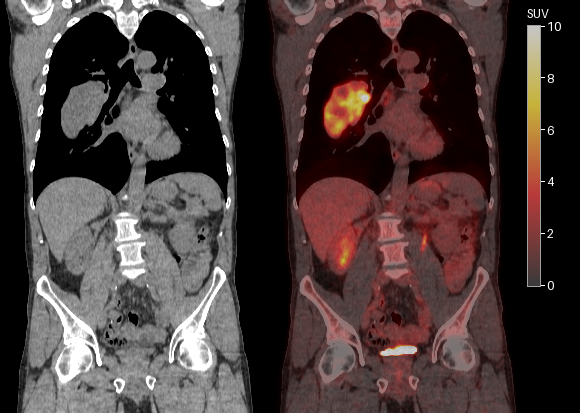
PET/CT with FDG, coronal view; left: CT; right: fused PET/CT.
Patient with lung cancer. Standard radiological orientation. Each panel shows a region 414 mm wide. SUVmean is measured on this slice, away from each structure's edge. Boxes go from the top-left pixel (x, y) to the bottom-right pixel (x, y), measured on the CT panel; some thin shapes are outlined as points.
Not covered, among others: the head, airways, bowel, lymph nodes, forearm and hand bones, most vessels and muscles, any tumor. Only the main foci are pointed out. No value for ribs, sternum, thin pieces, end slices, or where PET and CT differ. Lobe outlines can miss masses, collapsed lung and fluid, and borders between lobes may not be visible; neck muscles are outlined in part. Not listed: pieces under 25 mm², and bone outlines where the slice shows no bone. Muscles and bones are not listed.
The plane lies in the middle of the trunk.
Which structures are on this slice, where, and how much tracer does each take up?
Left adrenal at (147, 197) to (158, 208). Right adrenal: (100, 199) to (107, 213). Bladder (136, 348) to (153, 354) and (117, 351) to (123, 354): peak above the display maximum of SUV 10. Left kidney: (168, 223) to (194, 252). Right kidney at (65, 227) to (89, 273). The liver is at (37, 178) to (105, 261), mean SUV 2.0. Lower lobe of the left lung, (145, 109) to (226, 198), mean SUV 0.5. Lower lobe of the right lung (33, 91) to (130, 201) and (103, 107) to (118, 124): mean SUV 0.5. The upper lobe of the left lung is at (134, 11) to (213, 119), mean SUV 0.4. Upper lobe of the right lung, (46, 12) to (127, 94), mean SUV 0.4. The pancreas is at (169, 202) to (205, 215), mean SUV 1.5. Spleen (166, 172) to (220, 210): mean SUV 1.2. Stomach with its contents (151, 181) to (177, 199): mean SUV 1.8. The heart muscle is at (148, 128) to (180, 159), mean SUV 1.6. Left atrium, (117, 102) to (158, 143), mean SUV 1.5. Left ventricle: (152, 137) to (166, 148). Aorta, (129, 155) to (146, 205) and (139, 53) to (155, 68), mean SUV 1.2. Left iliac artery at outline (145, 272) (148, 272) (150, 276) (158, 300) (153, 298) (151, 294) (147, 285). The right iliac artery is at (111, 283) to (116, 296) and (105, 299) to (113, 308). Left iliac vein at (134, 274) to (146, 285) and (162, 308) to (168, 324). The right common iliac vein is at (113, 271) to (123, 284), mean SUV 1.6. The right iliac vein is at (98, 313) to (105, 328). Pulmonary artery (144, 77) to (161, 87): mean SUV 1.4.
On PET there is increased uptake at (117, 344) to (153, 354), in or next to the bladder (peak above the display maximum of SUV 10). On PET there is increased uptake at (76, 237) to (88, 266), in or next to the right kidney (SUV up to 7.2 here).
An area of increased uptake lies in the right lung field, in or next to the upper lobe of the right lung, covering (60, 79) to (108, 136); peak above the display maximum of SUV 10. Focal uptake over the left psoas muscle, at (159, 235) to (162, 245): SUV up to 5.4 here. There is a focus of increased uptake in the chest, near the midline (SUV up to 2.8 here), at (120, 98) to (124, 104).